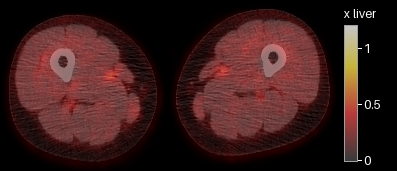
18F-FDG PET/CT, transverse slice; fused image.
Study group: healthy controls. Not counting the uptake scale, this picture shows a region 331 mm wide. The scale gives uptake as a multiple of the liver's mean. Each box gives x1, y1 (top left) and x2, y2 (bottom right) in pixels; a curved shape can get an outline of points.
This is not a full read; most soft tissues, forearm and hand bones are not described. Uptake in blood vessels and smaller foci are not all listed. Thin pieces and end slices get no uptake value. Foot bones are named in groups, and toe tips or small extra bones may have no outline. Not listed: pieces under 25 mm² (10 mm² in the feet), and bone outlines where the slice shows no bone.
Thigh level.
| Structure | Location | Uptake |
|---|---|---|
| left femur | x1=261 y1=43 x2=285 y2=76 | mean uptake 0.1 times the liver's |
| right femur | x1=50 y1=48 x2=75 y2=81 | mean uptake 0.1 times the liver's |